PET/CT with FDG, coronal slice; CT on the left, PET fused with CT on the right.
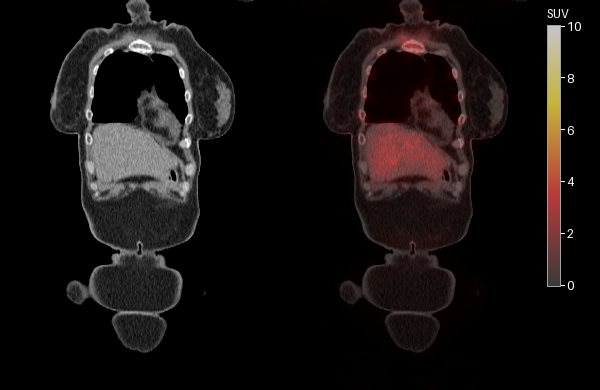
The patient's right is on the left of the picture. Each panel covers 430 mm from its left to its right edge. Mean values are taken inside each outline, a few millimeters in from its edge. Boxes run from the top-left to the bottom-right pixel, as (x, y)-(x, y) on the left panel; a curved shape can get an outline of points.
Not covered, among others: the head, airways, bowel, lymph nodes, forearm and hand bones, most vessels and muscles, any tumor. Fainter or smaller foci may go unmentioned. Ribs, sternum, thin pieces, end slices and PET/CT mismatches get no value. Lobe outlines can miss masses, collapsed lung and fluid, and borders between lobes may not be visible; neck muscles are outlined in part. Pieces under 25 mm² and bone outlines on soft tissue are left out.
The plane lies in the front part of the trunk.
On this slice:
Liver: (91, 122)-(179, 188); SUVmean 2.0
Right middle lobe: (91, 88)-(139, 121); SUVmean 0.4
Left upper lobe: (152, 54)-(186, 121); SUVmean 0.3
Right upper lobe: (95, 51)-(155, 91); SUVmean 0.3
Stomach: (165, 169)-(178, 185)
Right ventricle: (156, 109)-(167, 125)
Sternum: (129, 39)-(150, 51)
Right ribs: (104, 49)-(111, 53) and (93, 66)-(97, 74) and (90, 88)-(92, 96) and (86, 111)-(92, 117) and (85, 133)-(90, 141)
Left ribs: (179, 69)-(184, 78) and (185, 92)-(189, 100) and (185, 114)-(191, 121) and (185, 139)-(189, 145)